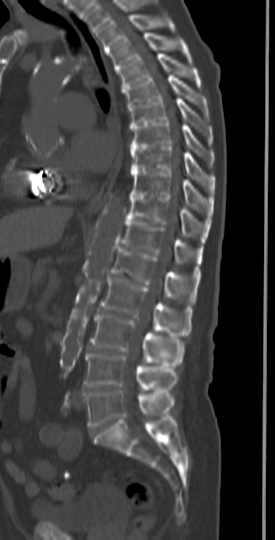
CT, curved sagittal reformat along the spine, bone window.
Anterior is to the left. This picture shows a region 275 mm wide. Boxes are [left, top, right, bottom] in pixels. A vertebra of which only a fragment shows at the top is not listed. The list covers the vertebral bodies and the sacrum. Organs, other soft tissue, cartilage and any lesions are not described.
T1 at [72, 0, 90, 13] (only partly shown). T2: [86, 7, 107, 28]. T3 at [98, 24, 119, 46]. T4 at [108, 41, 134, 64]. T5: [119, 61, 146, 85]. T6: [126, 82, 157, 101]. The T7 vertebra is at [131, 102, 165, 122]. T8 at [134, 123, 169, 146]. T9 at [134, 147, 171, 169]. T10 at [133, 173, 169, 197]. T11 at [131, 198, 168, 221]. T12 at [125, 222, 161, 248]. The L1 vertebra is at [114, 250, 154, 281]. L2: [104, 279, 143, 312]. L3 at [93, 315, 133, 349]. The L4 vertebra is at [87, 354, 124, 384]. The L5 vertebra is at [84, 391, 124, 425]. Sacrum and coccyx at [94, 417, 188, 518].